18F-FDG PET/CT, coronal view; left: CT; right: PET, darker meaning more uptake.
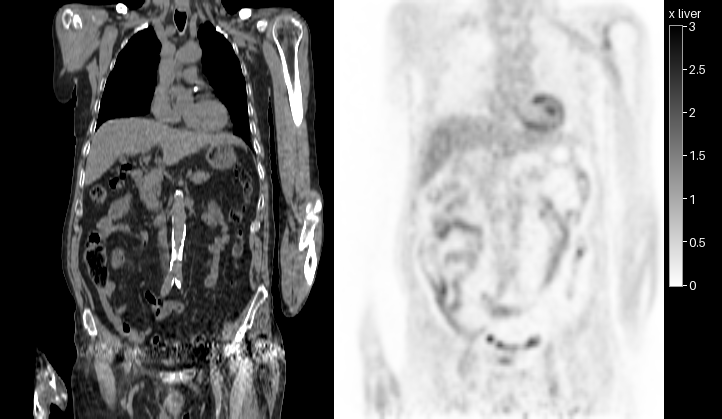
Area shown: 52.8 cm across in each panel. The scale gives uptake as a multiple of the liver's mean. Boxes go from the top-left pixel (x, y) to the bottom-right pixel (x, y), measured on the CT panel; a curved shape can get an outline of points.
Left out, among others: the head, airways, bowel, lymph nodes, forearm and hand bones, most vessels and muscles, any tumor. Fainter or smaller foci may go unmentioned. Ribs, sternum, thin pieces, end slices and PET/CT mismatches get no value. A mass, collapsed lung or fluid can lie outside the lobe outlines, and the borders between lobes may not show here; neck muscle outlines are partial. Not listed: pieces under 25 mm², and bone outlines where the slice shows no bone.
The plane lies in the middle of the trunk.
Bladder: (165, 360) to (173, 365). Gallbladder: (120, 156) to (124, 158). Liver, (85, 119) to (234, 183), here 1.0 times the whole liver's mean. Lower lobe of the left lung: (243, 138) to (249, 143). Middle lobe of the right lung, (98, 84) to (154, 124), about 0.3 x liver. Upper lobe of the left lung, (198, 22) to (249, 137), about 0.2 x liver. The upper lobe of the right lung is at (105, 28) to (160, 87), about 0.2 x liver. Pancreas (139, 172) to (159, 208) and (190, 169) to (210, 183): about 0.7 x liver. Stomach with its contents (205, 144) to (236, 168): about 0.3 x liver. The heart muscle is at outline (200, 97) (213, 97) (214, 100) (218, 100) (219, 103) (225, 106) (228, 121) (221, 130) (191, 130) (190, 127) (186, 127) (184, 124) (183, 116) (190, 125) (197, 125) (198, 128) (218, 128) (224, 121) (224, 116) (219, 106) (212, 105) (211, 102) (199, 102). Right atrium (150, 88) to (178, 124): about 0.8 x liver. Left ventricle (182, 103) to (223, 127): about 1.0 x liver. Aorta (170, 194) to (185, 274) and (175, 44) to (201, 62) and (171, 84) to (190, 102): about 0.7 x liver. Left common iliac artery at (175, 275) to (181, 287). Left external iliac or femoral artery: (213, 344) to (218, 352). Right common iliac artery (161, 275) to (174, 296): about 0.8 x liver. Right external iliac or femoral artery at (125, 350) to (135, 371). The left external iliac or femoral vein is at (210, 353) to (216, 377). IVC at (158, 228) to (164, 246) and (161, 256) to (166, 268). The portal or splenic vein is at (151, 169) to (163, 180) and (186, 172) to (190, 177) and (144, 159) to (146, 162). Pulmonary artery, (180, 69) to (196, 83), about 0.8 x liver. Left gluteus minimus, (251, 313) to (264, 337), about 0.3 x liver. Left iliopsoas muscle, outline (247, 303) (250, 303) (250, 305) (245, 321) (236, 331) (232, 343) (225, 343) (222, 340) (224, 325) (227, 322) (234, 322) (241, 315), about 0.4 x liver. Right iliopsoas muscle (98, 328) to (119, 359): about 0.4 x liver. The left iliac bone is at outline (261, 285) (267, 296) (257, 306) (251, 327) (246, 327) (240, 340) (235, 340) (238, 331) (243, 327) (249, 315) (255, 294), about 0.4 x liver. Left pubic bone near the pubic tubercle: (180, 369) to (194, 380). The left pelvic bone is at (230, 350) to (234, 352). The right pelvic bone is at (84, 310) to (96, 337), about 0.4 x liver. The right pubic bone near the pubic tubercle is at (161, 372) to (174, 380). The left clavicle is at (240, 9) to (250, 18). The right clavicle is at (117, 3) to (126, 12). Left humerus (272, 19) to (302, 124) and (307, 200) to (320, 215): about 0.2 x liver. Right humerus at (63, 9) to (80, 27). Left scapula at (257, 22) to (266, 30). Right ribs at (135, 25) to (146, 30) and (122, 41) to (126, 46) and (110, 59) to (114, 68) and (100, 81) to (105, 90) and (95, 100) to (99, 112) and (90, 122) to (95, 133) and (84, 144) to (88, 155) and (80, 169) to (83, 187) and (76, 200) to (80, 205). The left ribs are at (216, 25) to (226, 37) and (232, 44) to (237, 52) and (241, 66) to (245, 74) and (246, 84) to (250, 96) and (248, 103) to (252, 115) and (250, 122) to (255, 133) and (254, 141) to (259, 152) and (258, 166) to (263, 177) and (258, 197) to (263, 208).
Further areas of uptake in the abdomen or pelvis: (154, 338) to (157, 340); up to 2.2 x liver.